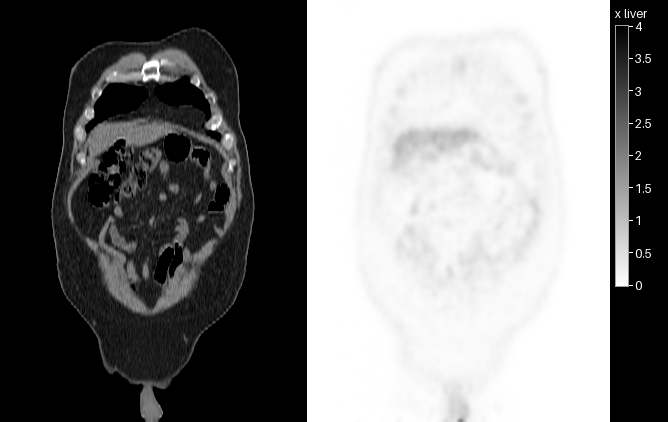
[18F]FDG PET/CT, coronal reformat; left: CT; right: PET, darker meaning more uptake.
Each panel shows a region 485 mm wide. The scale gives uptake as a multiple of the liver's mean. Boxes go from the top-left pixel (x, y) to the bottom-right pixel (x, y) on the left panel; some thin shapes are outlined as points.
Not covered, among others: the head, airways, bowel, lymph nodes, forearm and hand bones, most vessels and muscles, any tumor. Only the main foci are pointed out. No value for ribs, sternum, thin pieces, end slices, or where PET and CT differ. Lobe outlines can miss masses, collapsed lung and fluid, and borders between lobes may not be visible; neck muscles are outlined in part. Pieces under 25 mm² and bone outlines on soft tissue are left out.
The plane lies in the front part of the trunk.
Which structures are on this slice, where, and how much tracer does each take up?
Structures:
Gallbladder: (89, 159) to (98, 168)
Liver: (89, 122) to (173, 162); mean uptake on this slice 0.8 times the whole liver's mean
Right middle lobe: (86, 84) to (146, 130); mean uptake 0.1 times the liver's
Left upper lobe: (157, 75) to (210, 118) and (209, 131) to (219, 137)
Stomach: (163, 131) to (192, 162); mean uptake 0.4 times the liver's
Sternum: (142, 59) to (159, 80)
Left rib: (209, 97) to (214, 102)